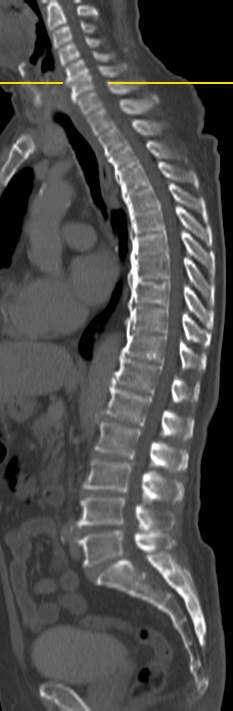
The yellow line on this side view shows where the following axial slice lies.
The slice is at C6.
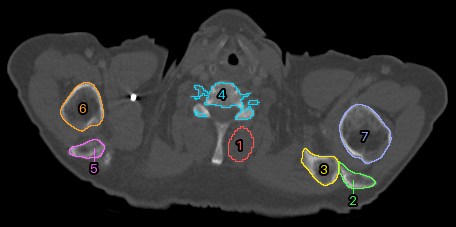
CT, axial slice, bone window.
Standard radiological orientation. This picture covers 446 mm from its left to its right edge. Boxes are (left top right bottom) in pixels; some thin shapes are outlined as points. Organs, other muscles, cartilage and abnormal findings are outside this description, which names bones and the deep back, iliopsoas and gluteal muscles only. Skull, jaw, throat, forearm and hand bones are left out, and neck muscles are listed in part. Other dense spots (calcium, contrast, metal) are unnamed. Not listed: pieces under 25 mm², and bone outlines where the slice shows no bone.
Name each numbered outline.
1: left deep back muscles (part)
2: left scapula
3: left clavicle
4: C6 vertebra
5: right scapula
6: right humerus
7: left humerus
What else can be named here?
Part of C7: (212 123 227 164) and (194 103 210 116)
Right clavicle: (103 151 110 165)
Right deep back muscles (part): (183 123 211 155)